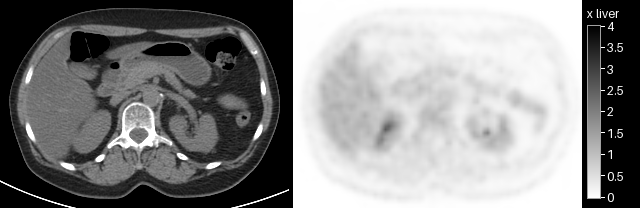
PET/CT with FDG, transverse slice; CT on the left, PET in inverted gray scale on the right.
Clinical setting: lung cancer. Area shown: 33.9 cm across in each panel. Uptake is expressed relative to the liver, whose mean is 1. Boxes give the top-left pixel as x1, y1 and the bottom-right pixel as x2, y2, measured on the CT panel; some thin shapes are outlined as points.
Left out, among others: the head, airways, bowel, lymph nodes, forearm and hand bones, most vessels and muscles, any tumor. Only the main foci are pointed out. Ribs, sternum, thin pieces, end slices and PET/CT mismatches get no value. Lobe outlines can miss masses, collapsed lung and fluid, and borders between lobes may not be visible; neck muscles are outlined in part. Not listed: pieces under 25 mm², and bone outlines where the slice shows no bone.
The slice passes through the abdomen.
| Structure | Location | Uptake |
|---|---|---|
| gallbladder | x1=71 y1=63 x2=95 y2=79 | - |
| left kidney | x1=169 y1=114 x2=217 y2=152 | mean uptake 1.0 times the liver's |
| right kidney | x1=72 y1=109 x2=111 y2=153 | mean uptake 1.6 times the liver's |
| liver | x1=28 y1=36 x2=95 y2=158 and x1=108 y1=43 x2=149 y2=58 | mean uptake on this slice 1.0 times the whole liver's mean |
| pancreas | outline 145,64 155,64 172,72 182,88 193,92 195,97 186,97 174,88 162,72 146,77 131,88 119,88 119,77 130,69 | mean uptake 0.7 times the liver's |
| stomach | x1=118 y1=41 x2=209 y2=85 | mean uptake 0.2 times the liver's |
| aorta | x1=142 y1=86 x2=159 y2=104 | mean uptake 0.8 times the liver's |
| inferior vena cava | x1=112 y1=90 x2=129 y2=102 | - |
| left deep back muscles | x1=145 y1=147 x2=190 y2=181 | mean uptake 0.4 times the liver's |
| right deep back muscles | x1=87 y1=151 x2=134 y2=183 | mean uptake 0.5 times the liver's |
| vertebra | x1=108 y1=103 x2=170 y2=149 | mean uptake 1.0 times the liver's |
| right ribs | x1=26 y1=68 x2=31 y2=83 and x1=26 y1=124 x2=34 y2=140 and x1=96 y1=155 x2=104 y2=161 and x1=61 y1=163 x2=74 y2=169 | - |
| left ribs | x1=261 y1=82 x2=265 y2=94 and x1=254 y1=125 x2=261 y2=139 and x1=177 y1=154 x2=186 y2=159 and x1=206 y1=163 x2=220 y2=168 | - |
On PET there is increased uptake at x1=90 y1=123 x2=98 y2=131, in or next to the right kidney (peak uptake 2.6 times the liver's mean).